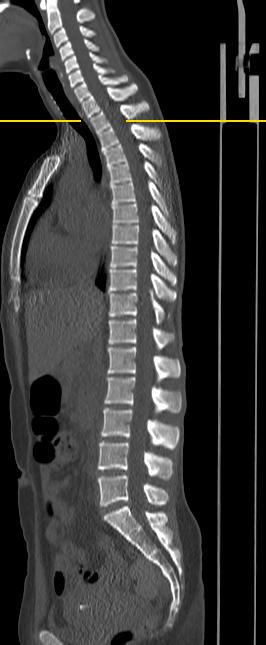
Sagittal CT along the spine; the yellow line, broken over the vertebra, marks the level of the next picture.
The line crosses the T2 vertebral body.
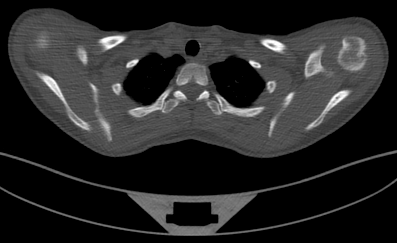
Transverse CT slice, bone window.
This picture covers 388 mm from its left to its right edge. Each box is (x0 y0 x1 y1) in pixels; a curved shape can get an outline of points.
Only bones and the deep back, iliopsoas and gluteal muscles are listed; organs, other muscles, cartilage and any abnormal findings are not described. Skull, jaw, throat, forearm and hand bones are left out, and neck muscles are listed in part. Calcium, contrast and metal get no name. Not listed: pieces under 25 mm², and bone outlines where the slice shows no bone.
[{"structure": "T2", "location": "(176 64 207 84)"}, {"structure": "part of T3", "location": "(162 91 186 112) and (207 101 221 113) and (197 90 209 100)"}, {"structure": "left rib 1", "location": "(250 61 259 67)"}, {"structure": "left rib 2", "location": "(267 81 275 92)"}, {"structure": "left rib 3", "location": "outline 214,93 235,108 263,107 263,109 252,117 223,111"}, {"structure": "right rib 1", "location": "(127 59 138 67)"}, {"structure": "right rib 2", "location": "(113 84 121 93)"}, {"structure": "right rib 3", "location": "outline 172,86 174,86 173,90 167,95 159,109 152,110 141,117 134,117 127,112 133,108 152,105"}, {"structure": "left clavicle", "location": "(260 38 287 53)"}, {"structure": "right clavicle", "location": "(96 35 126 51)"}, {"structure": "left humerus", "location": "(334 36 368 74)"}, {"structure": "right humerus", "location": "(31 28 56 55)"}, {"structure": "left scapula", "location": "(305 44 335 78) and outline 347,88 352,89 351,92 330,109 317,125 306,130 329,98 and (269 93 294 134)"}, {"structure": "right scapula", "location": "outline 35,70 52,77 72,110 87,121 96,118 92,85 98,92 98,111 110,124 110,139 106,140 96,128 91,131 76,124 and (59 42 89 65)"}, {"structure": "left paraspinal muscles", "location": "(194 107 221 129)"}, {"structure": "right paraspinal muscles", "location": "(160 105 189 126)"}]